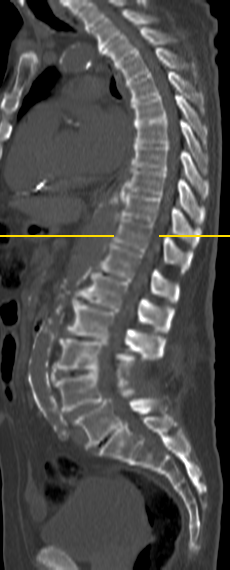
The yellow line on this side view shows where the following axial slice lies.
The line runs through the body of T11.
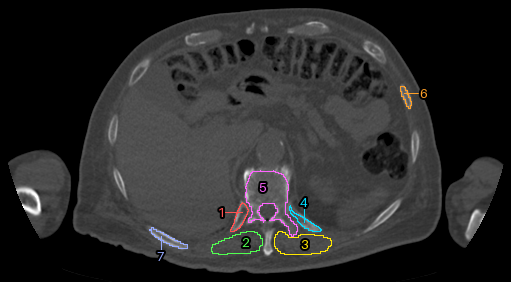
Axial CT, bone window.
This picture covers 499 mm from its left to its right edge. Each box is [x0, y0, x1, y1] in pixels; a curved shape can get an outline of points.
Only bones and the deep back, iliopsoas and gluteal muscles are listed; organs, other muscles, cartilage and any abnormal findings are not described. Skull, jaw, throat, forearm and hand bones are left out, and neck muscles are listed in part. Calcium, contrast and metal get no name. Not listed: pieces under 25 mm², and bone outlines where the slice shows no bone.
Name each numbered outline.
1: right rib
2: right deep back muscles
3: left deep back muscles
4: left rib
5: T11 vertebra
6: left rib
7: right rib
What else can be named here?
Part of T10: [261, 227, 274, 254]
Left humerus: [465, 209, 484, 239]
Right humerus: [16, 186, 41, 216]
Right ribs: [129, 60, 148, 85] and [109, 115, 117, 145] and [114, 169, 126, 199]
Left ribs: [368, 43, 385, 62] and [412, 132, 417, 163] and [361, 200, 399, 233]